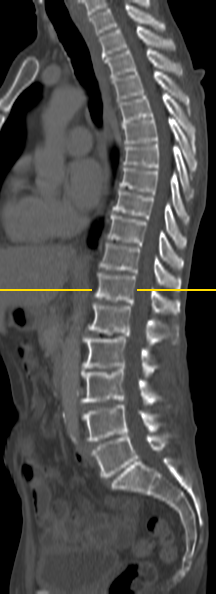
The yellow line on this side view shows where the following axial slice lies.
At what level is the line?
The slice is at T12.
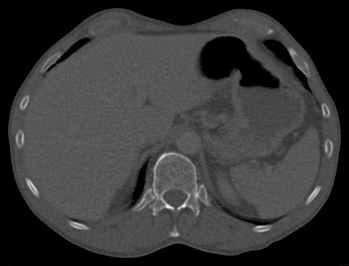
Axial CT, bone window.
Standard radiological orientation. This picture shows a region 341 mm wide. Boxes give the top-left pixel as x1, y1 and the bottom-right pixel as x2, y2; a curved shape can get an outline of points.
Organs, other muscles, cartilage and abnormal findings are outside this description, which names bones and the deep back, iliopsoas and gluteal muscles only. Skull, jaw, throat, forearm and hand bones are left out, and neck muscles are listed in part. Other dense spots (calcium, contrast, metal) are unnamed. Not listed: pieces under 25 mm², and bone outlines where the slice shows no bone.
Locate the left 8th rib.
At x1=322 y1=103 x2=329 y2=116.
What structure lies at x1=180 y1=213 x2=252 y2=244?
Left deep back muscles.
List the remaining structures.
Right 11th rib: x1=68 y1=220 x2=87 y2=228
Right 8th rib: x1=20 y1=94 x2=29 y2=108
T12 vertebra: x1=150 y1=152 x2=199 y2=215
Left 11th rib: x1=254 y1=225 x2=270 y2=232
Left 12th rib: x1=198 y1=186 x2=209 y2=204
Right 7th rib: x1=42 y1=56 x2=56 y2=70
Left 10th rib: x1=307 y1=186 x2=319 y2=202
Right 9th rib: x1=16 y1=129 x2=22 y2=147
Left 7th rib: x1=299 y1=60 x2=309 y2=75
Left 9th rib: x1=325 y1=139 x2=332 y2=156
Right 12th rib: x1=131 y1=189 x2=153 y2=210
Right deep back muscles: x1=96 y1=213 x2=169 y2=245
Right 10th rib: x1=25 y1=177 x2=38 y2=196
Part of T11: x1=171 y1=228 x2=178 y2=235